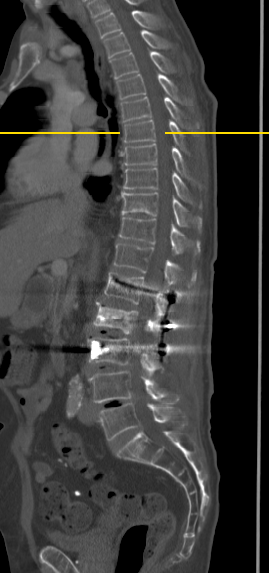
Sagittal CT along the spine; the yellow line, broken over the vertebra, marks the level of the next picture.
The slice is at T7.
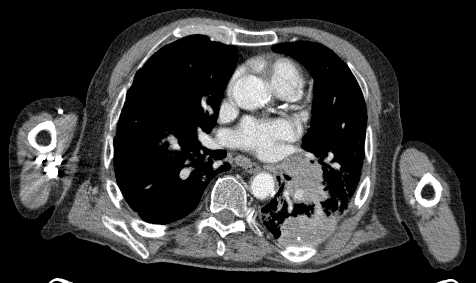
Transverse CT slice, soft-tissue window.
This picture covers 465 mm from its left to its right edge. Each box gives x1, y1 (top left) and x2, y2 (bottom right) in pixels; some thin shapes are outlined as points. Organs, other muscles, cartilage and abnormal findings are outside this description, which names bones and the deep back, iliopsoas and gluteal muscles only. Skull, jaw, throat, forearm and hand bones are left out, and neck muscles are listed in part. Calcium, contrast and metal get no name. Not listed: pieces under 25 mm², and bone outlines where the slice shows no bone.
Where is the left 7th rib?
At x1=282 y1=247 x2=313 y2=260.
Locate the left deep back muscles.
At x1=228 y1=235 x2=266 y2=257.
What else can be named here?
Right 4th rib: x1=110 y1=91 x2=124 y2=126
Sternum: x1=231 y1=30 x2=277 y2=45
T7 vertebra: x1=211 y1=178 x2=247 y2=215 and x1=196 y1=216 x2=244 y2=235
Right humerus: x1=28 y1=121 x2=56 y2=152
Left 4th rib: x1=349 y1=65 x2=367 y2=97
Left 6th rib: x1=355 y1=178 x2=369 y2=206
Part of T6: x1=217 y1=241 x2=224 y2=254
Right 7th rib: x1=133 y1=221 x2=165 y2=235
Left humerus: x1=415 y1=173 x2=441 y2=206
Right deep back muscles: x1=179 y1=230 x2=216 y2=252
Left 5th rib: x1=365 y1=129 x2=372 y2=160
Right scapula: outline 104,217 122,221 131,236 144,247 147,255 142,256 125,238 108,228 104,223
Left 8th rib: x1=248 y1=212 x2=257 y2=229
Right 5th rib: x1=105 y1=140 x2=112 y2=167
Right 6th rib: x1=108 y1=181 x2=121 y2=207